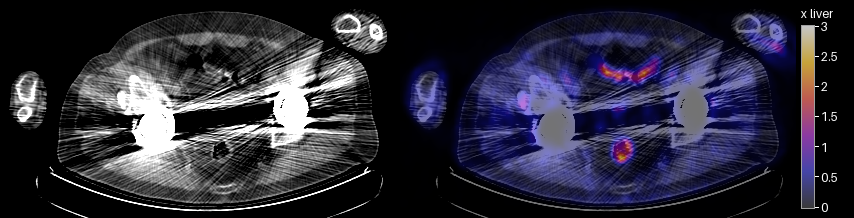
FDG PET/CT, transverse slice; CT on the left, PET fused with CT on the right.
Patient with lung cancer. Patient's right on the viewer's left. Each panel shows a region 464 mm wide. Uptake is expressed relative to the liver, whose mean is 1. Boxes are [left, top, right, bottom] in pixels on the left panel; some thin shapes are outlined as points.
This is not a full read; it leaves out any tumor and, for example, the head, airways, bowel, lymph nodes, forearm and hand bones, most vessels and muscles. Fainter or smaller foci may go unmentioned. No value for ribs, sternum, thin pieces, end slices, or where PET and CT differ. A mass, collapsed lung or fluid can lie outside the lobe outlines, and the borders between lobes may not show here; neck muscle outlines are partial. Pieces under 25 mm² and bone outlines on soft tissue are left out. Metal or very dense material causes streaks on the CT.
Pelvis.
Left external iliac or femoral artery: [268, 70, 276, 79]. The right external iliac or femoral artery is at [162, 76, 170, 86]. Left external iliac or femoral vein: [262, 77, 270, 90]. The right external iliac or femoral vein is at [169, 85, 179, 95]. Left gluteus maximus [259, 138, 338, 183]: mean uptake 0.3 times the liver's. The right gluteus maximus is at [110, 160, 199, 190], mean uptake 0.4 times the liver's. The right gluteus medius is at [81, 86, 96, 102], mean uptake 0.4 times the liver's. Right gluteus minimus at [102, 82, 112, 104]. Left iliopsoas at [297, 57, 312, 66]. The right iliopsoas is at [114, 66, 154, 83]. Left hip bone [265, 73, 313, 147]: mean uptake 0.2 times the liver's. Right hip bone, [121, 75, 180, 155], mean uptake 0.2 times the liver's. Coccyx or lowest sacrum at [220, 185, 231, 193]. The left femur is at [273, 93, 308, 125], mean uptake 0.0 times the liver's. Right femur [133, 110, 167, 148]: mean uptake 0.1 times the liver's.